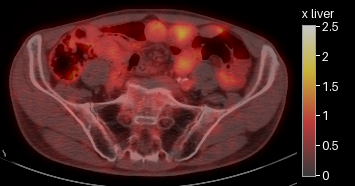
[18F]FDG PET/CT, axial view; PET fused with CT.
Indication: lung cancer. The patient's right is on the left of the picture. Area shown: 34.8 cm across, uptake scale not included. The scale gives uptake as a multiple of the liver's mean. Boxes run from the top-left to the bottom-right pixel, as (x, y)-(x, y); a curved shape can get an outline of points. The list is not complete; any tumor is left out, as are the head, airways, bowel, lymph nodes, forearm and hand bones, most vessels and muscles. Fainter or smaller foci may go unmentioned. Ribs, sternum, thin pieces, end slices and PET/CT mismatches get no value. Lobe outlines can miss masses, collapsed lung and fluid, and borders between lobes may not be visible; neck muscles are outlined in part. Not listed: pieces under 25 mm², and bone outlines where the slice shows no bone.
Pelvic level.
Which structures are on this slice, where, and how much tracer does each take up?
[{"structure": "left iliac artery", "location": "(175, 77)-(191, 89)"}, {"structure": "right iliac artery", "location": "(111, 67)-(120, 76)"}, {"structure": "left iliac vein", "location": "(158, 72)-(180, 94)"}, {"structure": "right iliac vein", "location": "(106, 76)-(117, 88)"}, {"structure": "left deep back muscles", "location": "(152, 163)-(166, 168)"}, {"structure": "right deep back muscles", "location": "(118, 157)-(137, 167)"}, {"structure": "left gluteus maximus", "location": "(191, 137)-(243, 164)", "uptake": "mean uptake 0.3 times the liver's"}, {"structure": "right gluteus maximus", "location": "(42, 131)-(97, 163)", "uptake": "mean uptake 0.3 times the liver's"}, {"structure": "left gluteus medius", "location": "outline (280, 79) (283, 81) (283, 93) (266, 121) (255, 128) (244, 129) (206, 144) (209, 135) (225, 119) (264, 96)", "uptake": "mean uptake 0.3 times the liver's"}, {"structure": "right gluteus medius", "location": "outline (16, 75) (76, 123) (82, 135) (79, 138) (70, 136) (35, 121) (15, 93) (13, 79)", "uptake": "mean uptake 0.3 times the liver's"}, {"structure": "right gluteus minimus", "location": "(24, 59)-(40, 93)"}, {"structure": "left psoas", "location": "(190, 64)-(217, 92)", "uptake": "mean uptake 0.3 times the liver's"}, {"structure": "left iliopsoas", "location": "(213, 93)-(241, 105)"}, {"structure": "right psoas", "location": "(81, 60)-(110, 86)", "uptake": "mean uptake 0.3 times the liver's"}, {"structure": "right iliacus", "location": "(55, 84)-(87, 101)", "uptake": "mean uptake 0.4 times the liver's"}, {"structure": "left ilium", "location": "outline (265, 45) (272, 49) (278, 64) (269, 87) (222, 117) (195, 153) (182, 159) (179, 147) (204, 107) (227, 109) (256, 86) (260, 78) (262, 49)", "uptake": "mean uptake 0.3 times the liver's"}, {"structure": "right ilium", "location": "outline (35, 35) (41, 38) (40, 63) (43, 79) (67, 101) (89, 104) (89, 110) (111, 142) (113, 149) (110, 156) (113, 160) (103, 157) (94, 148) (81, 124) (61, 103) (33, 84) (26, 44)", "uptake": "mean uptake 0.4 times the liver's"}, {"structure": "sacrum", "location": "(90, 83)-(202, 163)", "uptake": "mean uptake 0.4 times the liver's"}]